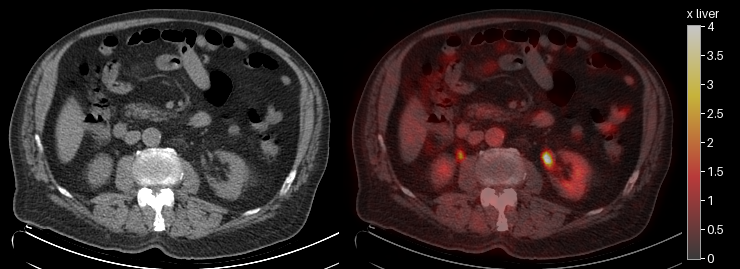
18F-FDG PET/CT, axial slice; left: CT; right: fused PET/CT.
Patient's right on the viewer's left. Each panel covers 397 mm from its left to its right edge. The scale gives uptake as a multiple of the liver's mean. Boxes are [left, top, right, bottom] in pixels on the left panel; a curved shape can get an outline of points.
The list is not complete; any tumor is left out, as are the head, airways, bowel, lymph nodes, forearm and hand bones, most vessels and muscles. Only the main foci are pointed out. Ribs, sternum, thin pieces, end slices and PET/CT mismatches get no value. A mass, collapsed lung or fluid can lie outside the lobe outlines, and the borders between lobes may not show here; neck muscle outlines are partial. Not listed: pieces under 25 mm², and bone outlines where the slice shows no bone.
Abdominal level.
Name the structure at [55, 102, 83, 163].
Liver.
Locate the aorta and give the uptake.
At [142, 128, 160, 146]; mean uptake 1.0 times the liver's.
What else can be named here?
Pancreas: [127, 103, 161, 119]; mean uptake 0.7 times the liver's
Right psoas: [115, 157, 131, 189]; mean uptake 0.5 times the liver's
Inferior vena cava: [124, 130, 140, 143]
Left kidney: [207, 151, 248, 199]; mean uptake 1.2 times the liver's
Left ribs: [281, 175, 294, 193] and [246, 208, 259, 214]
Vertebrae (parts of two levels): [137, 188, 150, 206] and [163, 189, 173, 205] and [144, 193, 167, 230]
Left psoas: [183, 164, 197, 192]; mean uptake 0.3 times the liver's
Right deep back muscles: [96, 203, 152, 232]; mean uptake 0.6 times the liver's
Right rib: [58, 187, 70, 196]
Left deep back muscles: [164, 202, 217, 237]; mean uptake 0.4 times the liver's
Right kidney: [88, 156, 111, 186]; mean uptake 1.0 times the liver's
Increased uptake in or close to the right kidney lies at [116, 153, 119, 158]; peak uptake 2.6 times the liver's mean.
Further areas of uptake in the abdomen or pelvis: [199, 151, 209, 166]; peak over 4 x liver, where the scale ends.